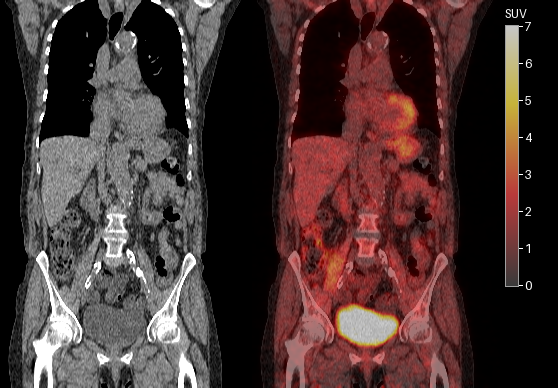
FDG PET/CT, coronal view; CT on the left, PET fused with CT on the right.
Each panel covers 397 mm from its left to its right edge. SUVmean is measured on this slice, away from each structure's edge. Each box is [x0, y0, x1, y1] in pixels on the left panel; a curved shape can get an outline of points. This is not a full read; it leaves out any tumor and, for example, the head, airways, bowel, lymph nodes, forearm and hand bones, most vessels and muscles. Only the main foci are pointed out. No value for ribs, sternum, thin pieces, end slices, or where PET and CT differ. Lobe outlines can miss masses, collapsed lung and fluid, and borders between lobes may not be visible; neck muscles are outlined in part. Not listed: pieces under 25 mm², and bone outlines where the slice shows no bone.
The plane lies in the middle of the trunk.
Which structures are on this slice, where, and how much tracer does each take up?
Anatomy and uptake:
Urinary bladder: [83, 306, 145, 346]; peak above SUV 7, the top of the scale
Liver: [40, 135, 94, 226] and [101, 142, 104, 153]; SUVmean 1.9
Left lower lobe: [182, 129, 187, 136]
Right lower lobe: [40, 118, 91, 140]; SUVmean 0.4
Right middle lobe: [41, 84, 94, 125]; SUVmean 0.4
Left upper lobe: [125, 0, 187, 130]; SUVmean 0.4
Right upper lobe: [47, 0, 106, 93]; SUVmean 0.3
Pancreas: [135, 157, 146, 171]; SUVmean 1.5
Stomach: [130, 137, 170, 162]; SUVmean 2.8
Myocardium: outline 141,94 151,94 157,97 165,111 161,125 150,134 130,132 123,123 125,118 132,126 139,129 145,129 155,123 158,117 158,109 152,100 138,98; SUVmean 2.5
Left atrium: [121, 99, 135, 115]
Right atrium: [92, 94, 115, 123]; SUVmean 1.4
Left ventricle: [126, 99, 157, 128]; SUVmean 2.3
Aorta: [108, 144, 132, 205] and [115, 34, 133, 51]; SUVmean 1.5
Left iliac artery: outline 127,249 131,251 135,265 138,266 145,277 146,291 142,288 140,277 136,275 130,265 130,261 127,258
Right iliac artery: outline 95,262 98,262 100,264 100,267 98,268 96,275 93,277 87,288 85,288 87,277 90,275
Left iliac vein: [121, 255, 128, 265] and [146, 300, 149, 308]
Right iliac vein: [96, 249, 103, 261] and [81, 291, 86, 305]
Inferior vena cava: [89, 120, 110, 203]; SUVmean 1.2
Pulmonary artery: [107, 58, 139, 81]; SUVmean 1.3
Left gluteus medius: [188, 268, 204, 327]; SUVmean 1.1
Right gluteus medius: [23, 266, 41, 336]; SUVmean 1.2
Left gluteus minimus: [179, 281, 192, 329]; SUVmean 1.0
Right gluteus minimus: [35, 279, 49, 333]; SUVmean 1.1
Left iliopsoas: outline 138,249 142,249 145,253 158,291 165,289 180,270 178,282 171,289 164,303 154,312 150,308 146,290 146,277 138,258 and [171, 352, 178, 366]; SUVmean 1.8
Right iliopsoas: outline 95,234 96,248 90,271 77,298 74,310 69,310 56,290 52,277 58,287 70,287 73,284 76,264; SUVmean 2.7
Left ilium and acetabulum: outline 186,253 190,253 195,261 188,273 185,274 178,292 176,320 162,323 157,330 157,335 155,334 154,340 148,340 147,326 158,309 165,305 172,289 179,282 182,262; SUVmean 1.6
Left pubic bone: [120, 352, 131, 365]
Right ilium and acetabulum: outline 40,251 44,251 47,257 47,273 55,290 65,306 68,307 68,310 72,311 81,328 79,342 73,340 68,327 59,323 52,323 50,320 52,312 50,292 40,264 36,260; SUVmean 1.6
Right pubic bone: [97, 352, 108, 365]
Left femur: [178, 351, 196, 387] and [157, 322, 180, 344]; SUVmean 0.9
Right femur: [33, 322, 72, 387]; SUVmean 1.0
Left humerus: [194, 0, 213, 6]; SUVmean 0.8
Vertebrae (parts of two levels): [104, 214, 126, 231] and [104, 238, 125, 256]; SUVmean 1.9
Right ribs: [63, 6, 72, 12] and [52, 21, 56, 27] and [47, 34, 51, 40] and [45, 47, 49, 55] and [44, 64, 47, 74] and [43, 90, 46, 100] and [40, 112, 43, 121] and [36, 137, 37, 145] and [37, 163, 39, 171]
Left ribs: [151, 0, 159, 3] and [165, 9, 173, 16] and [179, 28, 182, 35] and [182, 43, 185, 50] and [182, 58, 185, 65] and [184, 75, 187, 85] and [185, 99, 189, 108] and [186, 118, 190, 126] and [189, 144, 190, 153] and [186, 171, 190, 179]